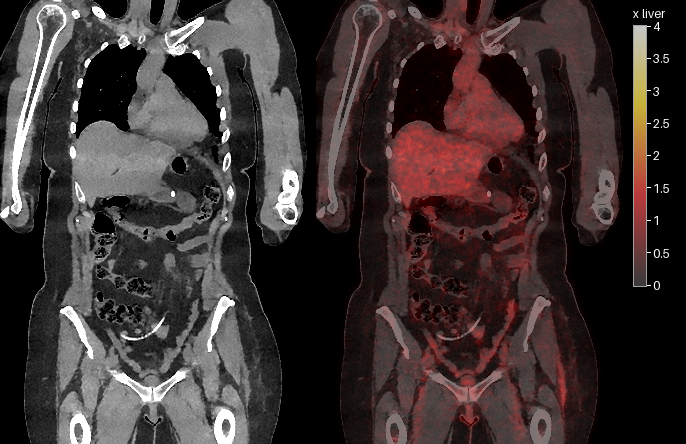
FDG PET/CT, coronal view; left: CT; right: fused PET/CT.
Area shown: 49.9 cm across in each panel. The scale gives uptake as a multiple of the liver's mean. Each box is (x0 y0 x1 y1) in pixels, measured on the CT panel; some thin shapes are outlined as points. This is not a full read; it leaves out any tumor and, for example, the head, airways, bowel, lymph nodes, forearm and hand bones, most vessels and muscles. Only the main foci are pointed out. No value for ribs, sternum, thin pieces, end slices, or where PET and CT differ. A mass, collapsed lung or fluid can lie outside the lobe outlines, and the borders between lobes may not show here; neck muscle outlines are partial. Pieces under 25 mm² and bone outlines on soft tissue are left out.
The plane lies in the front part of the trunk.
Urinary bladder, (142 375 159 385), peak uptake 1.1 times the liver's mean. The liver is at (76 120 174 205), here 1.0 times the whole liver's mean. The right middle lobe is at (75 86 131 134), mean uptake 0.1 times the liver's. Left upper lobe (164 53 222 134): mean uptake 0.1 times the liver's. Right upper lobe, (81 44 144 92), mean uptake 0.1 times the liver's. Stomach (168 154 187 174) and (174 191 195 209) and (150 188 169 200): mean uptake 0.4 times the liver's. The left thyroid lobe is at (163 0 167 18). Right thyroid lobe at (146 0 150 10). Myocardium: outline 181,99 193,103 204,116 207,123 207,129 204,133 202,121 191,109 183,111 183,120 188,132 185,132 180,127 173,110 176,103. Right atrium, (128 95 150 125), mean uptake 0.8 times the liver's. Left ventricle (184 110 202 133): mean uptake 0.8 times the liver's. Right ventricle, (143 84 184 140), mean uptake 0.8 times the liver's. Aorta (137 50 164 88): mean uptake 0.8 times the liver's. Left external iliac artery: (185 341 189 349). Right external iliac artery: (109 346 114 354). Left external iliac or femoral vein at (182 348 189 362). The right external iliac or femoral vein is at (110 355 117 365). The pulmonary artery is at (157 75 172 84), mean uptake 0.9 times the liver's. The left gluteus medius is at (223 315 240 357), mean uptake 0.3 times the liver's. Right gluteus medius, (58 329 69 367), mean uptake 0.1 times the liver's. The left gluteus minimus is at (216 318 229 362), mean uptake 0.2 times the liver's. Right gluteus minimus, (67 319 79 358), mean uptake 0.1 times the liver's. Left iliopsoas, (190 313 218 399), mean uptake 0.2 times the liver's. Right iliopsoas, (85 326 109 369) and (82 378 97 404), mean uptake 0.2 times the liver's. Left ilium, outline 223,295 229,296 233,303 228,305 219,316 215,333 211,336 211,349 208,350 207,341 211,333 212,319 220,296, mean uptake 0.3 times the liver's. Left pubic bone outline 178,370 185,371 185,377 170,385 160,400 154,400 154,386 171,378: mean uptake 0.5 times the liver's. The right pubic bone is at outline 109,369 117,373 122,371 136,383 148,386 151,390 150,400 142,400 130,385 116,379 109,372, mean uptake 0.5 times the liver's. Right ilium outline 67,304 70,305 80,320 85,338 92,349 92,358 89,357 76,326 60,310: mean uptake 0.3 times the liver's. The left clavicle is at outline 198,15 204,15 204,20 182,40 179,40 171,48 168,47 165,42 165,34 181,28, mean uptake 0.3 times the liver's. Right clavicle: (91 4 103 17) and (140 35 142 40). The left femur is at (214 406 234 443), mean uptake 0.2 times the liver's. Right femur, (69 410 90 443), mean uptake 0.2 times the liver's. The left humerus is at (277 165 298 203), mean uptake 0.1 times the liver's. Right humerus outline 49,1 59,4 66,18 64,19 64,24 55,35 22,143 22,150 20,151 20,158 15,171 15,187 20,196 20,209 17,212 13,212 11,205 13,202 13,151 16,129 23,109 32,68 34,67 35,54 37,53 40,37 37,13: mean uptake 0.2 times the liver's. The right scapula is at (72 8 78 17) and (51 0 60 3). Right ribs: (118 34 128 48) and (100 43 107 49) and (84 59 89 67) and (78 79 83 87) and (73 101 77 110) and (70 121 75 133) and (70 146 74 158) and (75 183 83 200). Left ribs at (173 44 186 54) and (192 50 198 58) and (206 68 211 75) and (216 85 219 95) and (220 108 224 119) and (222 130 228 142) and (223 153 229 170) and (227 186 232 198).